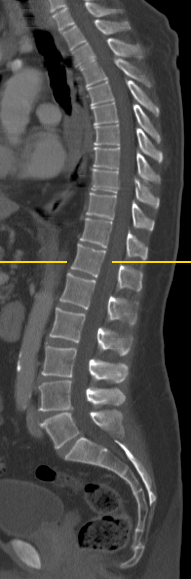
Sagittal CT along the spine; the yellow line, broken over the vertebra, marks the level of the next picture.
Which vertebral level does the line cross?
The line crosses the T12 vertebral body.
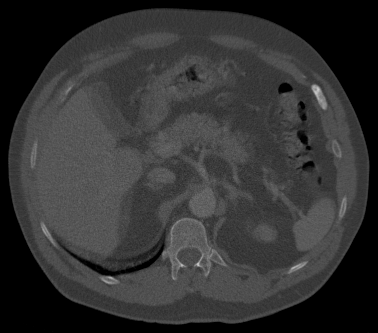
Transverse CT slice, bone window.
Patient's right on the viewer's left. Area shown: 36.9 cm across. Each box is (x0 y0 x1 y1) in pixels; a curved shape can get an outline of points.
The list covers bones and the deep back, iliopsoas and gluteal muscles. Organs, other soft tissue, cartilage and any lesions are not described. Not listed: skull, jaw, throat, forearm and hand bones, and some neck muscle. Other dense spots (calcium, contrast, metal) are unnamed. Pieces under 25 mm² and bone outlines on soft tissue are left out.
| Structure | Location |
|---|---|
| T12 vertebra | (169 218 211 280) |
| left 9th rib | (332 141 340 157) |
| left 10th rib | (340 198 345 218) |
| left 11th rib | (287 262 306 274) |
| left 12th rib | (210 250 227 265) |
| right 9th rib | (30 144 37 167) |
| right 10th rib | (41 224 57 247) |
| right 11th rib | (101 276 118 283) |
| right 12th rib | (163 250 167 258) |
| left deep back muscles | (196 270 265 300) |
| right deep back muscles | (118 270 185 301) |